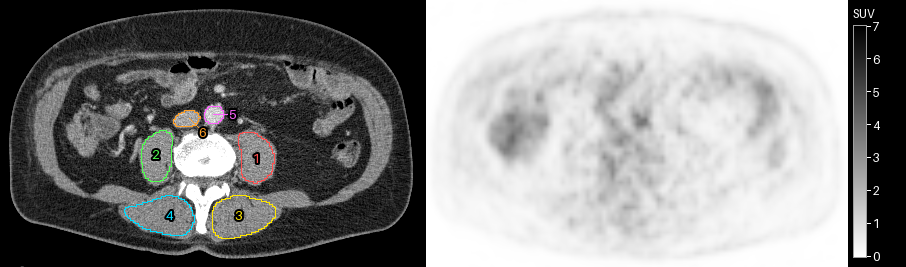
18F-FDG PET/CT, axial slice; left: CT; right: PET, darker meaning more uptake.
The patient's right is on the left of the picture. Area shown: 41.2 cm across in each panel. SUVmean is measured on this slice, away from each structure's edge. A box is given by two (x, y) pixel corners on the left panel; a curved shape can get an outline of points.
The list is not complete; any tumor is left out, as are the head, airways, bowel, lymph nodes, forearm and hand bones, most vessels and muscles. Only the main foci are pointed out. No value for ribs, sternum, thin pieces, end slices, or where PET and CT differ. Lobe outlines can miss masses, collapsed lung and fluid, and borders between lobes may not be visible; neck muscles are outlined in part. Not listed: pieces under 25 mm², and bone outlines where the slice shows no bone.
The slice passes through the abdomen.
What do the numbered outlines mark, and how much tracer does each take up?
1: left psoas muscle, mean SUV 0.8
2: right psoas muscle, mean SUV 0.9
3: left paraspinal muscles, mean SUV 0.9
4: right paraspinal muscles, mean SUV 1.1
5: aorta, mean SUV 2.6
6: IVC, mean SUV 1.9
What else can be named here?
Vertebrae (parts of two levels): (175, 133)-(234, 175) and (185, 184)-(223, 232) and (222, 184)-(229, 194); mean SUV 2.1